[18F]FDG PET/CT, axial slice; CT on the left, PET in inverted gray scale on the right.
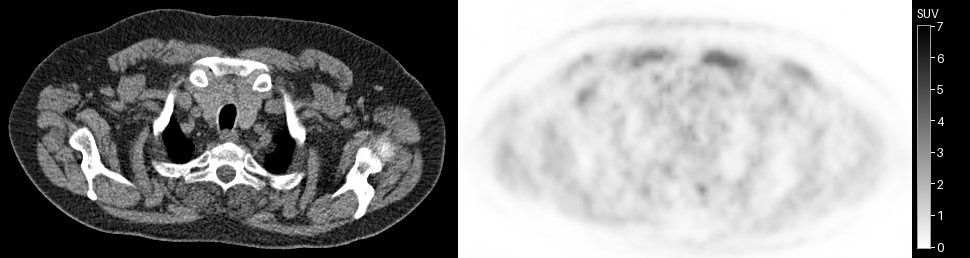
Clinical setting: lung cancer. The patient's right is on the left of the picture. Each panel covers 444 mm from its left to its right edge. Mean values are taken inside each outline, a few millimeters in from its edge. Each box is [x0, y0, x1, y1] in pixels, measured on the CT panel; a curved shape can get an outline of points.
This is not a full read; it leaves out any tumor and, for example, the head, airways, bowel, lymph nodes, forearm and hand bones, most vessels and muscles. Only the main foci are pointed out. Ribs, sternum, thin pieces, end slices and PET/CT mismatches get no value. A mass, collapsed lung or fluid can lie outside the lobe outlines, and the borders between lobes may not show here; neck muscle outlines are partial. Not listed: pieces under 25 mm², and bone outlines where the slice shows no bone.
The slice passes through the thoracic inlet.
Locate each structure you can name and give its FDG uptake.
Anatomy and uptake:
Left upper lobe: [267, 135, 293, 172]
Right upper lobe: [165, 121, 192, 161]
Left thyroid lobe: [232, 92, 260, 128]; SUVmean about 1.2
Right thyroid lobe: [198, 85, 231, 124]; SUVmean about 1.3
Left deep back muscles: [230, 185, 264, 215]; SUVmean about 1.1
Right deep back muscles: [180, 182, 219, 211]; SUVmean about 1.1
Left clavicle: [253, 73, 271, 91]; SUVmean about 1.2
Right clavicle: [189, 69, 207, 86]; SUVmean about 1.8
Left humerus: [373, 138, 393, 162]
Left scapula: [337, 147, 382, 217]; SUVmean about 0.9
Right scapula: outline 82,128 90,132 101,163 132,185 99,174 92,183 96,198 87,194 88,182 81,168 83,155 70,144 72,135; SUVmean about 1.3
Sternum: [198, 57, 263, 75]
Vertebrae (parts of two levels): [211, 144, 244, 157] and outline 211,159 234,164 243,162 244,171 263,182 263,187 256,189 252,184 239,181 225,189 213,180 185,180 190,173 209,167
Right ribs: [154, 96, 172, 135] and [156, 153, 208, 177]
Left ribs: [287, 102, 304, 143] and outline 248,155 270,175 303,175 293,186 279,189 273,186 266,176 247,168 245,161
A focus of increased uptake lies in the lower neck or upper chest, left of the midline, next to the sternum, at [246, 52, 279, 68]; peak SUV 4.0 in this picture. There is a focus of increased uptake in the lower neck or upper chest, right of the midline, next to the sternum (peak SUV 3.4 in this picture), at [183, 52, 203, 59].